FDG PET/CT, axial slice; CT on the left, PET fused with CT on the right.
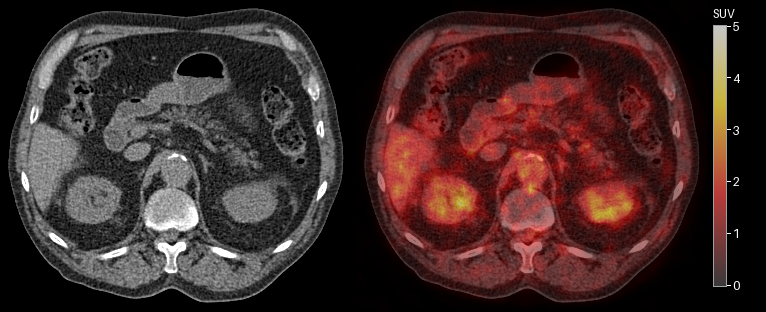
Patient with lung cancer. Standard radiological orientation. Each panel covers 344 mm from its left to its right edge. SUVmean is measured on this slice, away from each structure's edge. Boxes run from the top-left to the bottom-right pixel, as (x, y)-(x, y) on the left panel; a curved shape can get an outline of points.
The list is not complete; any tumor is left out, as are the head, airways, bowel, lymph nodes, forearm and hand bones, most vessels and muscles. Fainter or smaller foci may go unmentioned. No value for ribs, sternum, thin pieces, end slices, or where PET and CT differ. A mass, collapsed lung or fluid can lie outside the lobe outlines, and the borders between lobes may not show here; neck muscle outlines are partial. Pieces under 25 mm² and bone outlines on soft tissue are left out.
The slice passes through the abdomen.
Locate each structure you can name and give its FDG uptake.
[{"structure": "left adrenal gland", "location": "(199, 154)-(213, 173)"}, {"structure": "left kidney", "location": "(223, 183)-(275, 222)", "uptake": "SUVmean 2.6, above the liver"}, {"structure": "right kidney", "location": "(66, 177)-(121, 222)", "uptake": "SUVmean 2.4, above the liver"}, {"structure": "liver", "location": "(28, 123)-(84, 209)", "uptake": "SUVmean 2.0"}, {"structure": "pancreas", "location": "outline (173, 109) (186, 109) (187, 112) (195, 109) (200, 114) (209, 114) (210, 120) (218, 120) (226, 128) (222, 134) (245, 154) (253, 152) (250, 159) (256, 160) (258, 167) (250, 162) (246, 168) (236, 164) (228, 151) (222, 150) (222, 140) (214, 139) (204, 124) (197, 124) (179, 114) (163, 116) (163, 112) (172, 112) and (130, 120)-(136, 128)", "uptake": "SUVmean 1.6, below the liver"}, {"structure": "stomach", "location": "(136, 51)-(258, 131)", "uptake": "SUVmean 0.9, below the liver"}, {"structure": "aorta", "location": "(160, 157)-(192, 187)", "uptake": "SUVmean 2.1, similar to the liver"}, {"structure": "inferior vena cava", "location": "(125, 143)-(150, 161)", "uptake": "SUVmean 1.5, below the liver"}, {"structure": "portal and splenic vein", "location": "(130, 125)-(147, 137) and (203, 138)-(221, 154)"}, {"structure": "left deep back muscles", "location": "(179, 251)-(258, 287)", "uptake": "SUVmean 0.8"}, {"structure": "right deep back muscles", "location": "(85, 252)-(162, 284)", "uptake": "SUVmean 0.9"}, {"structure": "vertebra", "location": "(145, 203)-(198, 230) and (159, 242)-(184, 271)"}, {"structure": "right ribs", "location": "(30, 108)-(38, 124) and (22, 172)-(29, 190) and (49, 233)-(67, 247) and (102, 248)-(127, 258)"}, {"structure": "left ribs", "location": "(308, 85)-(318, 99) and (317, 121)-(323, 137) and (316, 182)-(326, 201) and (273, 241)-(291, 251) and (210, 246)-(236, 257)"}]